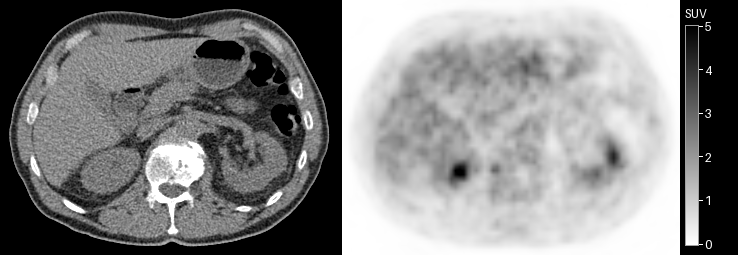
18F-FDG PET/CT, transverse slice; CT on the left, PET in inverted gray scale on the right.
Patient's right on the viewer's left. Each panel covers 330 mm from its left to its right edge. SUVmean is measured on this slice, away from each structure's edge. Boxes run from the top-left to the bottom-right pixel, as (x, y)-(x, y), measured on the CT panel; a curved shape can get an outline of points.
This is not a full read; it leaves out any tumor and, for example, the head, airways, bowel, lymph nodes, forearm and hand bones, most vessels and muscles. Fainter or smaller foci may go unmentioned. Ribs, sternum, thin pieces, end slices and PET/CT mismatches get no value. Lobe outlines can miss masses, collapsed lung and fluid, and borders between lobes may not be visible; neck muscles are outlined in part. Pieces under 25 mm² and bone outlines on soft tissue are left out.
Abdomen.
[{"structure": "gallbladder", "location": "(87, 82)-(110, 114)", "uptake": "mean SUV 1.3"}, {"structure": "left kidney", "location": "(222, 132)-(287, 191)", "uptake": "mean SUV 2.3"}, {"structure": "right kidney", "location": "(80, 147)-(139, 192)", "uptake": "mean SUV 2.5"}, {"structure": "liver", "location": "(33, 36)-(204, 186)", "uptake": "mean SUV 1.9"}, {"structure": "pancreas", "location": "(145, 79)-(196, 115)", "uptake": "mean SUV 1.6"}, {"structure": "stomach with its contents", "location": "(167, 39)-(249, 89)", "uptake": "mean SUV 1.7"}, {"structure": "aorta", "location": "(179, 118)-(203, 138)", "uptake": "mean SUV 1.8"}, {"structure": "IVC", "location": "(136, 119)-(161, 138)", "uptake": "mean SUV 1.5"}, {"structure": "portal or splenic vein", "location": "(177, 95)-(187, 100)"}, {"structure": "left paraspinal muscles", "location": "(177, 202)-(239, 235)", "uptake": "mean SUV 0.8"}, {"structure": "right paraspinal muscles", "location": "(104, 206)-(167, 234)", "uptake": "mean SUV 0.8"}, {"structure": "left psoas muscle", "location": "(204, 178)-(209, 189)"}, {"structure": "right psoas muscle", "location": "(136, 178)-(143, 188)"}, {"structure": "vertebrae (parts of two levels)", "location": "(188, 142)-(203, 154) and (145, 145)-(203, 232)", "uptake": "mean SUV 1.6"}, {"structure": "right ribs", "location": "(27, 104)-(38, 121) and (31, 156)-(38, 175) and (63, 199)-(82, 212)"}, {"structure": "left ribs", "location": "(293, 84)-(301, 97) and (304, 112)-(312, 128) and (299, 150)-(306, 168) and (267, 192)-(281, 205) and (237, 206)-(250, 211)"}]
Increased uptake in or close to the left kidney lies at (270, 153)-(272, 161); SUV up to 4.3 here. Increased uptake in or close to the right kidney lies at (111, 165)-(123, 177); peak above the display maximum of SUV 5.